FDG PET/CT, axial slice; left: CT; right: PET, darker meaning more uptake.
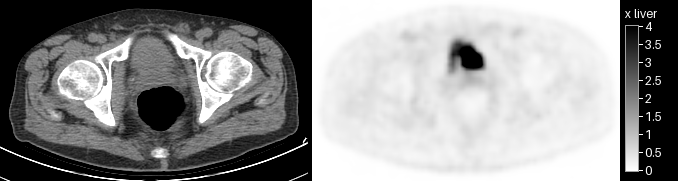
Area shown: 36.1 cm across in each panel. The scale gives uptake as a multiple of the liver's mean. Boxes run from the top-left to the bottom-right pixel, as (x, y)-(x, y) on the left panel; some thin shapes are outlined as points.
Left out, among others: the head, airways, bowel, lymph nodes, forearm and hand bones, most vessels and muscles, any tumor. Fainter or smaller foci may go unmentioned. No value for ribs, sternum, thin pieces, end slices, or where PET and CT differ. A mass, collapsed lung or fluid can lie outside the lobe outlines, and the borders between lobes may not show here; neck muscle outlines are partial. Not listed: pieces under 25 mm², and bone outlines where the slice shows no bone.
Pelvic level.
Structures:
Urinary bladder: (130, 37)-(176, 75); peak over 4 x liver, where the scale ends
Left femoral artery: (204, 28)-(212, 36)
Right femoral artery: (88, 33)-(96, 42)
Left femoral vein: (195, 30)-(204, 40)
Right femoral vein: (97, 35)-(106, 43)
Left gluteus maximus: outline (274, 103) (280, 103) (283, 112) (282, 120) (277, 126) (242, 134) (190, 155) (179, 154) (179, 147) (203, 130); mean uptake 0.3 times the liver's
Right gluteus maximus: outline (33, 116) (51, 123) (84, 127) (129, 142) (138, 149) (139, 157) (132, 159) (99, 148) (43, 138) (29, 128) (29, 120); mean uptake 0.3 times the liver's
Left gluteus medius: (265, 96)-(273, 102)
Right gluteus medius: (27, 81)-(47, 115); mean uptake 0.4 times the liver's
Right gluteus minimus: (43, 93)-(52, 106)
Left iliopsoas: (214, 30)-(241, 49); mean uptake 0.3 times the liver's
Right iliopsoas: (63, 40)-(91, 53); mean uptake 0.3 times the liver's
Left hip bone around the acetabulum: outline (177, 39) (210, 52) (202, 64) (201, 73) (213, 86) (231, 95) (203, 122) (199, 121) (202, 95) (196, 66) (192, 60) (180, 56); mean uptake 0.4 times the liver's
Right hip bone around the acetabulum: outline (127, 40) (129, 44) (126, 57) (117, 61) (110, 71) (109, 105) (114, 124) (109, 125) (100, 121) (85, 101) (98, 94) (106, 76) (96, 57); mean uptake 0.6 times the liver's
Coccyx or lowest sacrum: (154, 149)-(165, 157)
Left femur: (206, 51)-(252, 93); mean uptake 0.2 times the liver's
Right femur: (58, 60)-(102, 101); mean uptake 0.3 times the liver's